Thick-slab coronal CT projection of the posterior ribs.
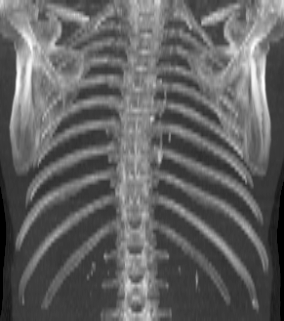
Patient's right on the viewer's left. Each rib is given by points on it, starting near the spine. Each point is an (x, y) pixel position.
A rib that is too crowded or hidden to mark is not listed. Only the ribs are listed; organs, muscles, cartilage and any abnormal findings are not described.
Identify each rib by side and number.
Right 1st rib: (120, 4)
Right 2nd rib: (118, 16) (76, 34)
Right 3rd rib: (117, 28) (75, 43)
Right 4th rib: (116, 44) (95, 45)
Right 5th rib: (113, 61) (94, 63)
Right 6th rib: (110, 81) (89, 81)
Right 7th rib: (108, 100) (87, 102) (66, 115)
Right 8th rib: (107, 123) (85, 127) (64, 136)
Right 9th rib: (105, 149) (84, 154) (63, 163)
Right 10th rib: (104, 174) (84, 181) (63, 191)
Right 11th rib: (104, 200) (84, 212) (64, 226)
Right 12th rib: (106, 229) (85, 248) (65, 269)
Left 1st rib: (177, 6)
Left 2nd rib: (175, 18) (215, 47)
Left 3rd rib: (175, 33) (195, 44)
Left 4th rib: (174, 49)
Left 5th rib: (171, 66) (190, 74)
Left 6th rib: (167, 87) (188, 91) (207, 104)
Left 7th rib: (166, 103) (186, 110) (206, 123)
Left 8th rib: (164, 128) (185, 133) (205, 144)
Left 9th rib: (163, 152) (184, 161) (204, 171)
Left 10th rib: (163, 176) (184, 186) (205, 199)
Left 11th rib: (163, 201) (184, 213) (206, 230)
Left 12th rib: (165, 229) (185, 246) (207, 267)